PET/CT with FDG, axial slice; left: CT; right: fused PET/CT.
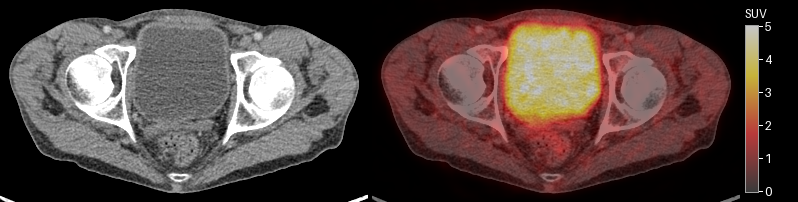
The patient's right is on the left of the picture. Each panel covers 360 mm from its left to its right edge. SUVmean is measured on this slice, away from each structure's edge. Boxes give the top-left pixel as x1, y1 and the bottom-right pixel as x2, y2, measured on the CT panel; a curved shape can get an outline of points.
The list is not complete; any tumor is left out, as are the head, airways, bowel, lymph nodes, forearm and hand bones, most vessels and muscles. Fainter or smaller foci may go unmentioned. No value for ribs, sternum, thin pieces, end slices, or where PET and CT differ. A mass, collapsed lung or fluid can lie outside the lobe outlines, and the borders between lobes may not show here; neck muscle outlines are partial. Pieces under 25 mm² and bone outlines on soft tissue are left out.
Pelvis.
[{"structure": "bladder", "location": "x1=136 y1=28 x2=227 y2=116", "uptake": "peak above the display maximum of SUV 5"}, {"structure": "left external iliac or femoral artery", "location": "x1=254 y1=32 x2=262 y2=40"}, {"structure": "right external iliac or femoral artery", "location": "x1=103 y1=26 x2=110 y2=32"}, {"structure": "left external iliac or femoral vein", "location": "x1=240 y1=35 x2=251 y2=46"}, {"structure": "right external iliac or femoral vein", "location": "x1=111 y1=29 x2=124 y2=38"}, {"structure": "left gluteus maximus", "location": "outline 308,121 328,124 310,145 240,166 211,179 203,175 209,164 234,147 258,140 289,124", "uptake": "mean SUV 0.7"}, {"structure": "right gluteus maximus", "location": "outline 40,118 64,119 88,127 106,140 141,156 155,169 158,177 152,180 94,155 60,148 42,131", "uptake": "mean SUV 0.6"}, {"structure": "left gluteus medius", "location": "x1=306 y1=64 x2=350 y2=123", "uptake": "mean SUV 0.8"}, {"structure": "right gluteus medius", "location": "x1=14 y1=58 x2=53 y2=117", "uptake": "mean SUV 0.8"}, {"structure": "left gluteus minimus", "location": "outline 316,56 324,64 318,92 304,109 294,111 294,106 308,88 309,67", "uptake": "mean SUV 0.7"}, {"structure": "right gluteus minimus", "location": "outline 48,56 51,58 51,80 70,101 73,109 60,105 43,85 42,66", "uptake": "mean SUV 0.8"}, {"structure": "left iliopsoas muscle", "location": "x1=257 y1=30 x2=301 y2=54", "uptake": "mean SUV 0.8"}, {"structure": "right iliopsoas muscle", "location": "x1=63 y1=23 x2=104 y2=45", "uptake": "mean SUV 0.8"}, {"structure": "left iliac bone and acetabulum", "location": "x1=225 y1=52 x2=290 y2=139", "uptake": "mean SUV 0.8"}, {"structure": "right iliac bone, acetabulum and superior pubic ramus", "location": "x1=80 y1=44 x2=136 y2=135", "uptake": "mean SUV 0.8"}, {"structure": "coccyx or lowest sacrum", "location": "x1=169 y1=173 x2=187 y2=180"}, {"structure": "left femur", "location": "x1=249 y1=65 x2=294 y2=110", "uptake": "mean SUV 0.4"}, {"structure": "right femur", "location": "x1=65 y1=53 x2=113 y2=104", "uptake": "mean SUV 0.4"}]